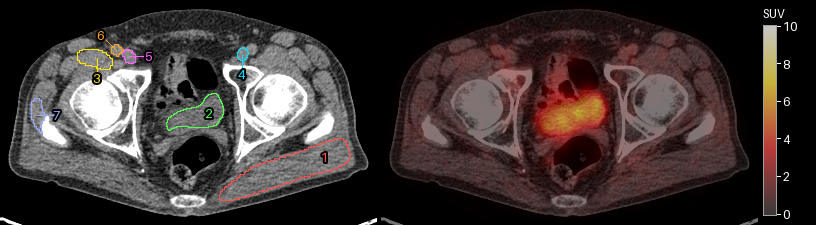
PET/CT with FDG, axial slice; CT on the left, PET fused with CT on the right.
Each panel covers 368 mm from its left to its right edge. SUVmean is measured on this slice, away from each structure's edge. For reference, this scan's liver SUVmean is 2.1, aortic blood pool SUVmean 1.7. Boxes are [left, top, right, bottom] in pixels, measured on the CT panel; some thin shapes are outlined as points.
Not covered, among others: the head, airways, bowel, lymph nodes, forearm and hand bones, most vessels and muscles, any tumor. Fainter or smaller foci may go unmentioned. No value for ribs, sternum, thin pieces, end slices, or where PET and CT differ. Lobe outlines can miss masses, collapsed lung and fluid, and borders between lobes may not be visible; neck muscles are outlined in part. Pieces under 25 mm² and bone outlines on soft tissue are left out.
The slice passes through the pelvis.
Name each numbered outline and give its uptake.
1: left gluteus maximus, SUVmean 0.7
2: urinary bladder, peak SUV 6.8 in this picture
3: right iliopsoas, SUVmean 1.0
4: left external iliac or femoral vein
5: right external iliac or femoral vein
6: right external iliac or femoral artery
7: right gluteus medius
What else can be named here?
Left femoral artery: [247, 43, 256, 54]
Right gluteus maximus: outline 30,141 38,141 54,151 104,158 121,164 152,187 161,197 161,202 153,205 92,180 28,165 25,149; SUVmean 0.6
Left iliopsoas: [256, 44, 290, 69]; SUVmean 0.9
Left hip bone around the acetabulum: outline 224,64 252,66 263,74 259,78 263,80 247,90 247,108 254,117 256,114 283,127 278,136 254,146 239,160 236,156 240,139 239,100 236,89 225,79; SUVmean 0.7
Right hip bone around the acetabulum: [88, 69, 150, 156]; SUVmean 0.8
Coccyx or lowest sacrum: [171, 195, 204, 206]
Left femur: [253, 74, 309, 126] and [306, 111, 333, 142]; SUVmean 0.3
Right femur: [69, 78, 121, 129] and [40, 114, 66, 145]; SUVmean 0.4